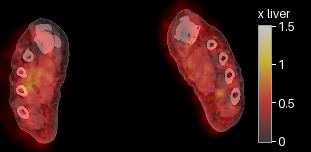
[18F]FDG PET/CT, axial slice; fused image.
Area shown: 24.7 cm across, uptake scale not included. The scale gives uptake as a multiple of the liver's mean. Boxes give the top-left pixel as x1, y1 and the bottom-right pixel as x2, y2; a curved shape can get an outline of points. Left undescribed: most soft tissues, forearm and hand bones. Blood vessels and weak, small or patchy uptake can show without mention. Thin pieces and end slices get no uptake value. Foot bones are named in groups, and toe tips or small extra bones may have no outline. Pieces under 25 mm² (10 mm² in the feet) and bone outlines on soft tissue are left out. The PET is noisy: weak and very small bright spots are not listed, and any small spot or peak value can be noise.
The slice passes through the ankles or feet.
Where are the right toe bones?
At x1=35 y1=23 x2=50 y2=30.
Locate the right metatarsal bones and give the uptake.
At x1=34 y1=28 x2=60 y2=53 and x1=17 y1=104 x2=28 y2=119 and x1=23 y1=47 x2=33 y2=60 and x1=17 y1=83 x2=27 y2=96 and x1=17 y1=66 x2=25 y2=77; mean uptake 0.4 times the liver's.
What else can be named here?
Left metatarsal bones: x1=173 y1=18 x2=199 y2=43 and outline 220,51 228,55 228,65 234,71 232,82 240,90 237,103 232,103 230,100 232,86 227,83 224,74 226,72 220,60 and x1=207 y1=38 x2=217 y2=50; mean uptake 0.3 times the liver's
Left toe bones: x1=181 y1=15 x2=188 y2=17